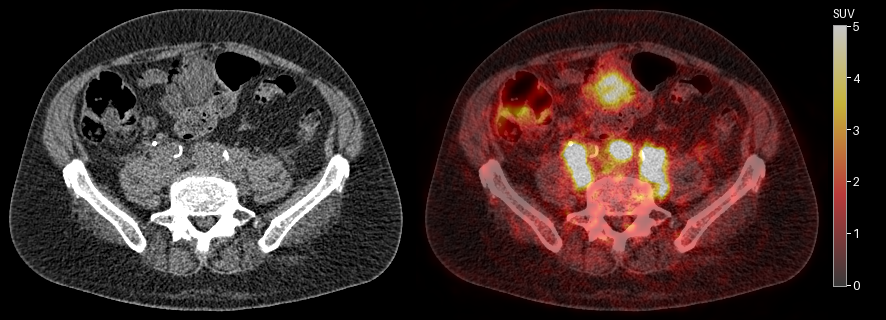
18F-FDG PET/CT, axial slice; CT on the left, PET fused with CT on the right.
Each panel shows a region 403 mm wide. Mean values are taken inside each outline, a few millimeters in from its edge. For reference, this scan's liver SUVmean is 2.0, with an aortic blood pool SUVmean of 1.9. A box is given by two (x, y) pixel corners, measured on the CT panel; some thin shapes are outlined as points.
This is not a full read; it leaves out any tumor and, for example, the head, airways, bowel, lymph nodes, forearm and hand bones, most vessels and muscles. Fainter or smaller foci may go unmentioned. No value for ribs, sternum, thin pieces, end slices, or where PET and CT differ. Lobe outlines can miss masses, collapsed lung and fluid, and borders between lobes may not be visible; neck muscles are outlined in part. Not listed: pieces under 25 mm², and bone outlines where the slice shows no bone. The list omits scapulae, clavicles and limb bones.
Level of the iliac crests.
[{"structure": "left iliac artery", "location": "(202, 144)-(244, 166)", "uptake": "overlapped by the focus"}, {"structure": "right iliac artery", "location": "(153, 142)-(181, 164)", "uptake": "overlapped by the focus"}, {"structure": "left iliac vein", "location": "(193, 145)-(221, 172) and (225, 165)-(247, 193)", "uptake": "no mean, as the focus overlaps it"}, {"structure": "right iliac vein", "location": "(164, 162)-(178, 181)"}, {"structure": "left paraspinal muscles", "location": "(211, 241)-(256, 273)", "uptake": "mean SUV 0.7"}, {"structure": "right paraspinal muscles", "location": "(148, 234)-(196, 273)", "uptake": "mean SUV 1.0"}, {"structure": "left gluteus medius", "location": "(285, 193)-(343, 244)", "uptake": "mean SUV 0.7"}, {"structure": "right gluteus medius", "location": "(71, 199)-(121, 244)", "uptake": "mean SUV 0.9"}, {"structure": "left psoas muscle", "location": "(245, 156)-(286, 198)", "uptake": "mean SUV 0.9"}, {"structure": "left iliacus muscle", "location": "outline (324, 164) (323, 173) (317, 183) (295, 203) (286, 209) (277, 210) (277, 205) (295, 193)"}, {"structure": "right psoas muscle", "location": "(120, 157)-(164, 203)", "uptake": "mean SUV 1.2"}, {"structure": "right iliacus muscle", "location": "(97, 185)-(119, 206)"}, {"structure": "left pelvic bone", "location": "outline (338, 153) (350, 166) (339, 191) (332, 192) (304, 214) (280, 239) (276, 248) (263, 252) (258, 241) (271, 222) (320, 183) (332, 156)", "uptake": "mean SUV 1.2"}, {"structure": "right pelvic bone", "location": "outline (73, 159) (81, 161) (96, 191) (133, 219) (145, 241) (141, 252) (134, 251) (107, 218) (66, 186) (63, 169)", "uptake": "mean SUV 0.9"}, {"structure": "vertebrae (parts of two levels)", "location": "(151, 178)-(254, 249) and (179, 233)-(188, 238)", "uptake": "mean SUV 1.7"}]
Focal uptake at the edge of the right iliac artery, at (147, 143)-(174, 187): peak above the display maximum of SUV 5. There is a focus of increased uptake at the edge of the left iliac vein (peak above the display maximum of SUV 5), at (193, 140)-(215, 159). A focus of increased uptake lies at the edge of the left iliac artery, at (224, 146)-(251, 196); peak above the display maximum of SUV 5.
There is increased uptake at (182, 75)-(211, 102) (peak above the display maximum of SUV 5).